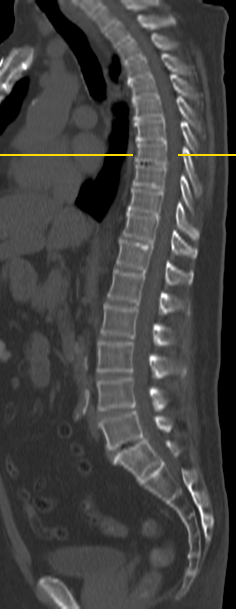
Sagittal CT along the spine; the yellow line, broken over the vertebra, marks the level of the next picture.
The line crosses the T8 vertebral body.
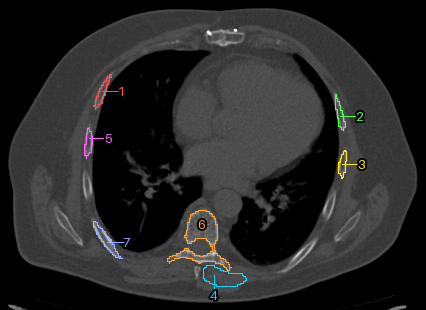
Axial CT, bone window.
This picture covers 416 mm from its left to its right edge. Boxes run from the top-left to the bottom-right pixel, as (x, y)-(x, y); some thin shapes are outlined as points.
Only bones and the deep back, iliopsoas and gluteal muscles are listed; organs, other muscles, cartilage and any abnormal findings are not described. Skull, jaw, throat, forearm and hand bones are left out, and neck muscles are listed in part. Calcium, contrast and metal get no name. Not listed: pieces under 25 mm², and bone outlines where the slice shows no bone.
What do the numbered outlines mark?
1: right 5th rib
2: left 5th rib
3: left 6th rib
4: left deep back muscles
5: right 6th rib
6: T8 vertebra
7: right 8th rib
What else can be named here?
Part of T7: (195, 265)-(200, 277)
Left 7th rib: (323, 191)-(334, 221)
Left 8th rib: (276, 239)-(316, 272)
Right 7th rib: (83, 173)-(91, 200)
Sternum: (207, 29)-(244, 45)
Left scapula: (335, 213)-(359, 240)
Right scapula: outline (55, 208) (66, 216) (73, 230) (80, 238) (81, 244) (59, 224) (55, 215)
Right deep back muscles: (149, 261)-(192, 278)